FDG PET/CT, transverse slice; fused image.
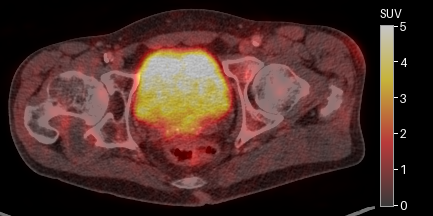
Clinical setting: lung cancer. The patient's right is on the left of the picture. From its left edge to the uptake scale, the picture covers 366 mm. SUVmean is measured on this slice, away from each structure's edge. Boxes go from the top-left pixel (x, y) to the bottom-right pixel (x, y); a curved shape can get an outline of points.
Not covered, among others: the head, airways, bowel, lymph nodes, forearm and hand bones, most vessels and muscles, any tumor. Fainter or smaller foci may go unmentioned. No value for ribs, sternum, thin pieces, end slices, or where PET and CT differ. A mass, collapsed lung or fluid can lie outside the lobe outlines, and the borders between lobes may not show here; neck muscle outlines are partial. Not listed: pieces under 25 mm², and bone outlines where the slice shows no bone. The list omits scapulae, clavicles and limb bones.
Pelvis.
On this slice:
- Left iliac or femoral artery: (252, 35) to (261, 45)
- Right iliac or femoral artery: (104, 52) to (112, 62)
- Left iliac or femoral vein: (239, 40) to (252, 52)
- Right iliac or femoral vein: (113, 57) to (123, 68)
- Left gluteus maximus: (218, 120) to (348, 183); SUVmean about 0.5
- Right gluteus maximus: outline (33, 146) (52, 150) (70, 161) (118, 158) (134, 161) (157, 170) (164, 186) (155, 188) (124, 177) (56, 168) (36, 159) (31, 151); SUVmean about 0.5
- Left iliopsoas: (265, 35) to (294, 57); SUVmean about 0.7
- Right iliopsoas: (78, 52) to (101, 69); SUVmean about 0.7
- Left hip bone: outline (248, 56) (264, 63) (258, 78) (248, 83) (251, 104) (281, 112) (282, 121) (237, 147) (236, 138) (243, 124) (242, 102) (236, 82) (223, 70) (222, 60); SUVmean about 1.0
- Right hip bone: (83, 71) to (139, 148); SUVmean about 0.7
- Coccyx or lowest sacrum: (176, 177) to (202, 188)
Further areas of uptake in the abdomen or pelvis: (141, 54) to (223, 103) and (191, 99) to (196, 105); highest among them: peak over SUV 5, where the scale ends.